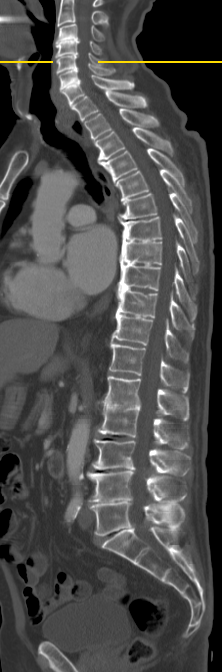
Sagittal CT along the spine; the yellow line, broken over the vertebra, marks the level of the next picture.
The line crosses the C5 vertebral body.
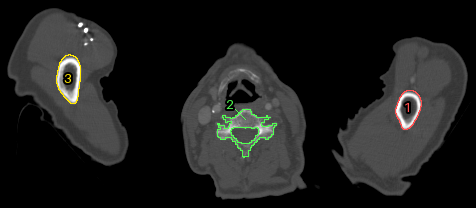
CT, axial slice, bone window.
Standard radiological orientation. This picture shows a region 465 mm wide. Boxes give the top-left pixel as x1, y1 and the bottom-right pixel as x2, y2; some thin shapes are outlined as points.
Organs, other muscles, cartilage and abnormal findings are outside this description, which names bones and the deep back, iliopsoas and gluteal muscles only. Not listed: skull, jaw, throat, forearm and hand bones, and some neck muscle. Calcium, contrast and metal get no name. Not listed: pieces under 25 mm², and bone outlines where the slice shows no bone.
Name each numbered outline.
1: left humerus
2: C5
3: right humerus